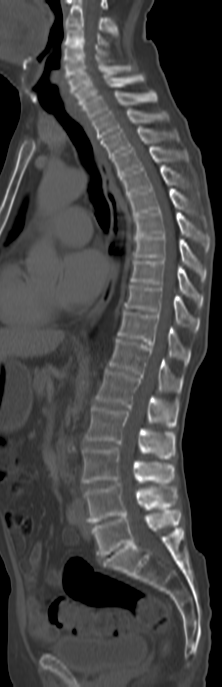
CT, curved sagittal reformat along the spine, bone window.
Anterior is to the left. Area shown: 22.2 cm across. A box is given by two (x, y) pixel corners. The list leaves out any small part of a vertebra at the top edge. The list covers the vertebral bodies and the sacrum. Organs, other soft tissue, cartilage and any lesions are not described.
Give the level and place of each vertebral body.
[{"structure": "C2", "location": "(66, 0)-(83, 26) (cut by the top edge)"}, {"structure": "C3", "location": "(66, 30)-(83, 42)"}, {"structure": "C4", "location": "(65, 42)-(83, 56)"}, {"structure": "C5", "location": "(66, 57)-(83, 71)"}, {"structure": "C6", "location": "(68, 72)-(86, 86)"}, {"structure": "C7", "location": "(76, 82)-(95, 100)"}, {"structure": "T1", "location": "(84, 98)-(104, 116)"}, {"structure": "T2", "location": "(95, 114)-(116, 134)"}, {"structure": "T3", "location": "(103, 134)-(127, 154)"}, {"structure": "T4", "location": "(114, 152)-(139, 173)"}, {"structure": "T5", "location": "(122, 171)-(150, 191)"}, {"structure": "T6", "location": "(131, 192)-(156, 213)"}, {"structure": "T7", "location": "(135, 214)-(162, 236)"}, {"structure": "T8", "location": "(137, 237)-(164, 257)"}, {"structure": "T9", "location": "(132, 261)-(162, 284)"}, {"structure": "T10", "location": "(127, 288)-(161, 311)"}, {"structure": "T11", "location": "(120, 312)-(156, 341)"}, {"structure": "T12", "location": "(111, 342)-(150, 371)"}, {"structure": "L1", "location": "(99, 372)-(139, 404)"}, {"structure": "L2", "location": "(87, 408)-(126, 440)"}, {"structure": "L3", "location": "(82, 450)-(118, 482)"}, {"structure": "L4", "location": "(87, 486)-(125, 521)"}, {"structure": "L5", "location": "(94, 519)-(131, 554)"}, {"structure": "sacrum and coccyx", "location": "(104, 537)-(199, 656)"}]